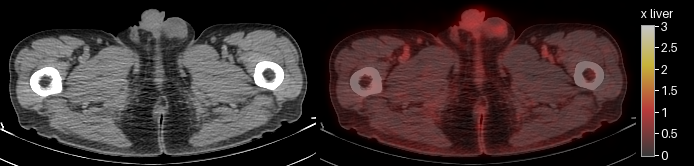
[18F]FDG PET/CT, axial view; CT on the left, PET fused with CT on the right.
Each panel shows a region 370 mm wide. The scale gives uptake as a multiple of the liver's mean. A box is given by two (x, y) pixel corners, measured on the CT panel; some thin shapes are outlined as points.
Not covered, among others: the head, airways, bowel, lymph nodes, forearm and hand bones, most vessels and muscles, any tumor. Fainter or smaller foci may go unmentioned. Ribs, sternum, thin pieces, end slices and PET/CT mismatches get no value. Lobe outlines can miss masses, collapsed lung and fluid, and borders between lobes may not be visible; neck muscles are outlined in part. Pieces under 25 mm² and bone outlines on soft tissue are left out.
Upper thighs.
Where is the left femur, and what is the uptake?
At (254, 61)-(283, 89); mean uptake 0.3 times the liver's.
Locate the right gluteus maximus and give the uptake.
At (47, 102)-(125, 144); mean uptake 0.3 times the liver's.
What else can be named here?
Left gluteus maximus: (195, 97)-(272, 144); mean uptake 0.3 times the liver's
Right femur: (30, 67)-(62, 96); mean uptake 0.3 times the liver's